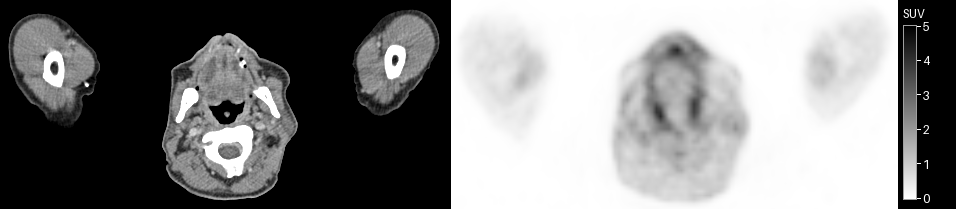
18F-FDG PET/CT, axial view; CT on the left, PET in inverted gray scale on the right.
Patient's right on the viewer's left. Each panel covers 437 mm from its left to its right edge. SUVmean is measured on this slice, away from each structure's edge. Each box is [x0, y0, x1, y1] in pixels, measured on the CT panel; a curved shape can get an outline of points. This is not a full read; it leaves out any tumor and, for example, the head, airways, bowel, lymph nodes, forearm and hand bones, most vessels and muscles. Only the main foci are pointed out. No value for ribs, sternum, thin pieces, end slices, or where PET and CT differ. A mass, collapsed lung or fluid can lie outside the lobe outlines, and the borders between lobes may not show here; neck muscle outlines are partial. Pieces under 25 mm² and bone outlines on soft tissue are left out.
Level of the upper cervical spine.
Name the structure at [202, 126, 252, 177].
Cervical vertebra, SUVmean 1.6.
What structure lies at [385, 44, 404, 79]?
Left humerus, SUVmean 0.5.
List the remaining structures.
Right humerus: [43, 50, 64, 87]; SUVmean 0.6
A focus of increased uptake lies at the level of the upper neck, right of the midline, next to the spine, at [197, 84, 220, 130]; peak SUV 4.2 in this picture. There is a focus of increased uptake at the level of the upper neck, over 4 cm in front of the spine, near the midline (peak SUV 4.1 in this picture), at [212, 43, 248, 70]. There is a focus of increased uptake at the level of the upper neck, left of the midline, in front of the spine (peak SUV 3.8 in this picture), at [237, 86, 252, 123].